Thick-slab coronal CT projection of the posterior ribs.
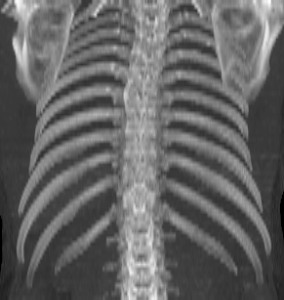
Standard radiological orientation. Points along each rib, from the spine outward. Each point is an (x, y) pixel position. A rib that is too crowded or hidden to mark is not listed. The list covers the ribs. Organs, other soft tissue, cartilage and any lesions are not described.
Right rib 1: (98, 1)
Left rib 1: (200, 11)
Right rib 2: (119, 6) (79, 17)
Left rib 2: (177, 3)
Right rib 3: (121, 18) (101, 20) (80, 30)
Left rib 3: (179, 18) (201, 21)
Right rib 4: (122, 35) (101, 35) (79, 43)
Left rib 4: (180, 36) (201, 39)
Right rib 5: (120, 50) (99, 51) (77, 58)
Left rib 5: (177, 55) (198, 57) (217, 65)
Right rib 6: (117, 68) (96, 68) (73, 76)
Left rib 6: (173, 74) (194, 76) (213, 84)
Right rib 7: (112, 91) (91, 93) (70, 99)
Left rib 7: (170, 95) (191, 95) (211, 103)
Right rib 8: (111, 112) (90, 115) (69, 123)
Left rib 8: (169, 112) (190, 118) (210, 125)
Right rib 9: (110, 135) (89, 139) (68, 149)
Left rib 9: (169, 135) (189, 141) (210, 149)
Right rib 10: (110, 155) (89, 164) (68, 177)
Left rib 10: (168, 158) (189, 166) (209, 176)
Right rib 11: (109, 181) (88, 193) (68, 212)
Left rib 11: (168, 185) (189, 195) (210, 208)
Right rib 12: (110, 215) (90, 236) (70, 252)
Left rib 12: (168, 213) (189, 229) (211, 244)